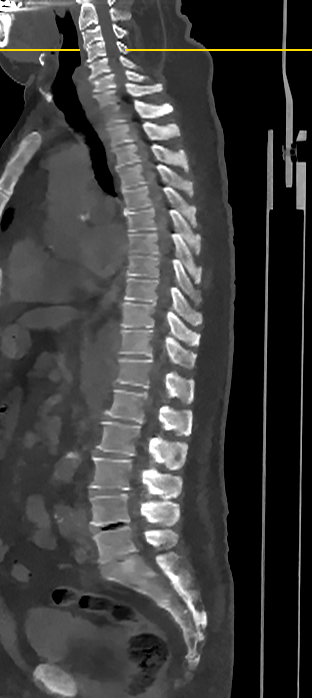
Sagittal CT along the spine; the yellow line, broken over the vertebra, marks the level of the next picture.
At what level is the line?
The line runs through the body of C4.
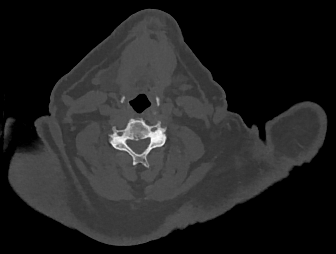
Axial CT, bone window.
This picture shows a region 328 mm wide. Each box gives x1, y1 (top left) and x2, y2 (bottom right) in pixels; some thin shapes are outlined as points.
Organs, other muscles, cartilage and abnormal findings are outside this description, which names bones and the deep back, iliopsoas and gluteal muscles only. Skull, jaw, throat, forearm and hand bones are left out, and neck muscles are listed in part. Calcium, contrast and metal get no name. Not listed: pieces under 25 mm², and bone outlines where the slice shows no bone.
[{"structure": "C4", "location": "x1=108 y1=120 x2=167 y2=167"}]